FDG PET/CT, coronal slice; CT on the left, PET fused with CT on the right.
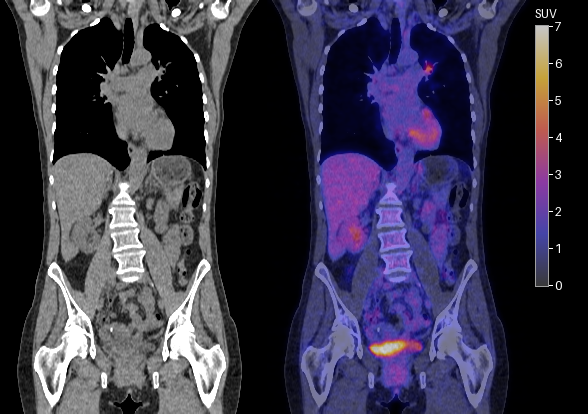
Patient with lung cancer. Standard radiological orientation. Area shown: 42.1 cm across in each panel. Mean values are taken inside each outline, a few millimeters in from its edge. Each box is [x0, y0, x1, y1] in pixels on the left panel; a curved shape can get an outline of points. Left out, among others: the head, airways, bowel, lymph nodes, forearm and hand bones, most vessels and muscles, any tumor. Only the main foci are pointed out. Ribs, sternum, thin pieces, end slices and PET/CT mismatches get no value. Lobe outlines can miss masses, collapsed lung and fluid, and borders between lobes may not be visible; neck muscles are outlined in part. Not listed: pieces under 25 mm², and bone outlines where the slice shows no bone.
The plane lies in the middle of the trunk.
The left adrenal gland is at [145, 178, 151, 192]. Right adrenal gland: [103, 178, 111, 198]. Urinary bladder [103, 339, 116, 353] and [143, 345, 153, 349]: peak above SUV 7, the top of the scale. Left kidney: [154, 204, 167, 222]. Right kidney, [72, 217, 98, 252], SUVmean 2.7, similar to the liver. The liver is at [54, 154, 112, 261], SUVmean 2.4. Left lower lobe, [147, 103, 205, 168], SUVmean 0.4, well below the liver. Right lower lobe [53, 109, 128, 168]: SUVmean 0.4, well below the liver. The right middle lobe is at [55, 88, 109, 119], SUVmean 0.5, well below the liver. Left upper lobe, [143, 24, 202, 115], SUVmean 0.6, well below the liver. The right upper lobe is at [56, 19, 120, 95], SUVmean 0.4, well below the liver. Stomach [150, 155, 190, 192]: SUVmean 0.7, well below the liver. The myocardium is at outline 158,111 166,116 175,131 171,147 162,151 150,149 144,143 145,135 153,144 166,144 168,141 170,131 168,126 156,117 156,112. The left atrium is at [116, 92, 155, 134], SUVmean 1.8, below the liver. The right atrium is at [114, 124, 124, 136]. Left ventricle [147, 118, 169, 143]: SUVmean 3.0, above the liver. Aorta, [128, 148, 146, 190] and [130, 51, 150, 66], SUVmean 1.6, below the liver. The right iliac artery is at [101, 287, 106, 295]. Left iliac vein: [137, 274, 148, 282] and [157, 300, 163, 308]. Right iliac vein: [107, 268, 115, 284] and [96, 300, 102, 310]. Inferior vena cava at [121, 133, 127, 141]. The pulmonary artery is at [109, 67, 153, 91], SUVmean 1.8, below the liver. Left gluteus medius [201, 272, 220, 340]: SUVmean 0.7. Right gluteus medius, [34, 279, 55, 347], SUVmean 0.7. The left gluteus minimus is at [191, 294, 208, 344], SUVmean 0.7. Right gluteus minimus, outline 57,288 61,290 64,298 66,316 61,331 50,344 44,346 59,312, SUVmean 0.8. Left iliopsoas outline 139,215 141,217 143,226 153,234 153,237 155,238 166,259 173,291 178,292 179,290 183,290 187,286 191,275 194,274 193,284 188,292 188,295 170,314 168,314 161,301 156,287 154,286 154,281 148,267 145,256 146,247 140,239 140,229 142,228 142,223 137,220 137,217: SUVmean 0.7. Right iliopsoas, outline 105,229 108,230 110,240 108,273 94,307 94,312 91,316 86,316 69,293 66,281 74,290 83,291 88,266, SUVmean 0.7. Left ilium and acetabulum outline 203,259 208,262 209,269 195,288 190,305 189,321 193,328 192,334 181,332 174,336 170,342 168,340 167,351 171,352 172,350 176,355 175,357 168,355 166,359 163,359 162,350 168,320 189,295 194,284 196,270: SUVmean 1.0. Left inferior pubic (ischiopubic) ramus and ischium: [152, 371, 157, 387]. The right ilium and acetabulum are at outline 52,262 57,264 68,293 90,322 94,357 90,353 90,345 86,340 85,342 80,334 66,332 67,305 62,288 48,274 48,268, SUVmean 1.1. Right inferior pubic (ischiopubic) ramus and ischium: [102, 373, 106, 387]. Sacrum: [123, 275, 138, 282]. The left clavicle is at [172, 9, 179, 16]. Right clavicle: [82, 6, 89, 10]. Left femur [170, 332, 225, 407]: SUVmean 0.7. Right femur [34, 332, 86, 406]: SUVmean 0.7. Left humerus [211, 0, 230, 18]: SUVmean 0.4. Right humerus [31, 0, 48, 16]: SUVmean 0.6. Vertebrae (parts of four levels), [121, 184, 127, 186] and [112, 193, 133, 203] and [109, 208, 136, 228] and [110, 229, 141, 250] and [114, 251, 144, 273], SUVmean 1.9. Right ribs at [91, 19, 98, 25] and [71, 30, 76, 36] and [58, 47, 61, 53] and [53, 67, 57, 74] and [52, 86, 55, 95] and [51, 105, 55, 113] and [52, 124, 55, 134] and [50, 150, 52, 160] and [49, 176, 52, 184] and [52, 200, 54, 209]. Left ribs: [160, 24, 167, 31] and [180, 37, 186, 44] and [194, 54, 198, 61] and [200, 75, 202, 81] and [203, 96, 205, 104] and [204, 112, 207, 121] and [204, 131, 207, 143] and [206, 157, 208, 168] and [205, 178, 208, 186] and [203, 204, 204, 211].
Increased uptake in or close to the urinary bladder lies at [103, 341, 139, 355]; peak above SUV 7, the top of the scale.
There is a focus of increased uptake in the chest, left of the midline, next to the left upper lobe (peak SUV 4.1 in this picture), at [158, 64, 164, 72].